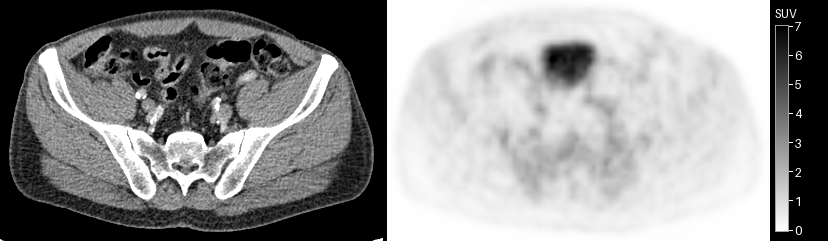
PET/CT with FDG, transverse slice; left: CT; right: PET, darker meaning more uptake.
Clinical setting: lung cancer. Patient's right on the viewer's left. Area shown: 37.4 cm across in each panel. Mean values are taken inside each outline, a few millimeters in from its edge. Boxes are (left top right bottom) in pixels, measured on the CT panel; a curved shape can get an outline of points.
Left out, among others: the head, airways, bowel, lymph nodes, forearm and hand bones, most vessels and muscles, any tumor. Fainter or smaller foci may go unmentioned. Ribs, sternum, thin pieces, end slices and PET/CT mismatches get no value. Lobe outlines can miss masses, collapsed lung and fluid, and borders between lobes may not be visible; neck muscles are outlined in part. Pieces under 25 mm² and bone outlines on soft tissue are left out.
The slice passes through the pelvis.
Left iliac artery: (240 71 256 81). The right iliac artery is at (135 89 145 99). Left iliac vein at (217 103 233 121). The right iliac vein is at (142 98 154 111). The left paraspinal muscles are at (189 183 213 208), mean SUV 0.9. Right paraspinal muscles, (155 182 179 207), mean SUV 0.8. The left gluteus maximus is at (229 168 331 211), mean SUV 0.6. Right gluteus maximus, outline 41,157 53,158 94,182 124,192 133,202 130,207 118,207 60,187 41,170, mean SUV 0.5. Left gluteus medius outline 339,85 344,86 348,98 344,142 318,161 289,168 268,178 252,179 252,171 260,158 275,143 318,118: mean SUV 0.8. The right gluteus medius is at outline 31,91 39,95 45,107 61,123 93,138 113,157 119,166 116,178 100,178 55,156 41,144 26,108, mean SUV 0.7. Left gluteus minimus at (299 88 330 125). Right gluteus minimus, outline 40,72 44,74 54,99 82,127 69,124 52,113 41,93 38,82, mean SUV 0.9. Left iliopsoas muscle (237 65 317 125): mean SUV 0.9. The right iliopsoas muscle is at (65 68 134 122), mean SUV 0.8. Left iliac bone, outline 325,54 333,57 338,65 328,77 316,107 272,136 251,166 241,188 227,198 218,198 215,188 240,153 245,132 271,126 290,114 314,84, mean SUV 1.5. The right iliac bone is at outline 49,48 56,51 57,64 73,101 92,117 109,125 122,126 128,132 131,150 147,166 153,182 154,193 150,198 142,198 132,190 105,137 69,113 55,99 45,68 38,61, mean SUV 1.7. Sacrum, (129 131 242 193), mean SUV 2.0.
There is increased uptake at (158 45 204 81) (peak above the display maximum of SUV 7).